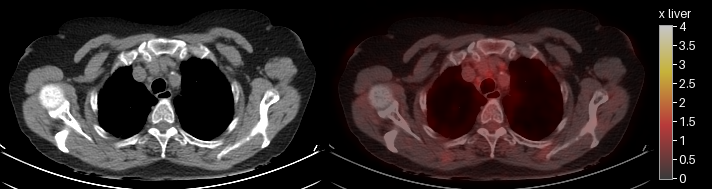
FDG PET/CT, axial view; CT on the left, PET fused with CT on the right.
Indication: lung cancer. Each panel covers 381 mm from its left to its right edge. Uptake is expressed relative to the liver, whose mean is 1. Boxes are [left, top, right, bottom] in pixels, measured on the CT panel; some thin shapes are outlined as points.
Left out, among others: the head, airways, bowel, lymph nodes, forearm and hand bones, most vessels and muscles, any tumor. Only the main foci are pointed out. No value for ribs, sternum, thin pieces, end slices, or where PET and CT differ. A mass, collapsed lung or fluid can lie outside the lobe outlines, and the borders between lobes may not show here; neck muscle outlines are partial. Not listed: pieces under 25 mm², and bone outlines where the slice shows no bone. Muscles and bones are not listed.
Thoracic level.
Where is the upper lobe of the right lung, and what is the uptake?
At [97, 66, 157, 134]; about 0.3 x liver.
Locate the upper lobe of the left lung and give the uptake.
At [174, 58, 232, 124]; about 0.3 x liver.
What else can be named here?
Lower lobe of the left lung: [181, 121, 225, 138]